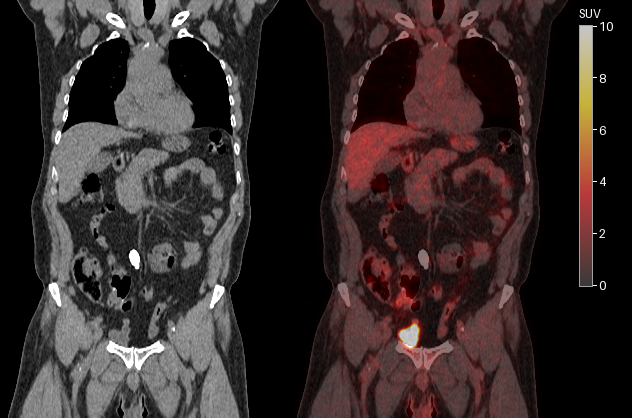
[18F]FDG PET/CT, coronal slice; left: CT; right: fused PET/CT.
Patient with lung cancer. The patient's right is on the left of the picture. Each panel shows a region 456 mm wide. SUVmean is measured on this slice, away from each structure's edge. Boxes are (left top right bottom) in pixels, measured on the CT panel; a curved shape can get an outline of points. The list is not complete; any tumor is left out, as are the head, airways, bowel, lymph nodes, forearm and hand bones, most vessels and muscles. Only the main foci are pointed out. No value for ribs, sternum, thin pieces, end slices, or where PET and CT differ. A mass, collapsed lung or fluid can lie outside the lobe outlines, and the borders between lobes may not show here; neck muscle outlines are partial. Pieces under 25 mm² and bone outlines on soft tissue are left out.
The plane lies in the front part of the trunk.
Urinary bladder (109 330 128 346): peak above SUV 10, the top of the scale. Gallbladder, (85 152 112 171), SUVmean 1.3. Liver (56 122 141 201): SUVmean 2.5. Left lower lobe at (219 124 231 132). Right lower lobe: (63 120 104 130). The right middle lobe is at (66 79 123 125), SUVmean 0.5. Left upper lobe (169 37 229 126): SUVmean 0.4. Right upper lobe, (76 39 128 81), SUVmean 0.5. Pancreas, (115 148 168 203), SUVmean 1.6. The stomach is at (162 135 189 151), SUVmean 1.9. The left thyroid lobe is at (150 0 166 23), SUVmean 1.0. The right thyroid lobe is at (131 0 145 25), SUVmean 1.2. Myocardium, outline 165,92 177,92 182,96 188,97 191,101 192,110 194,111 194,123 187,130 177,134 165,134 156,130 152,125 150,109 156,112 161,125 168,129 178,129 185,126 189,119 187,105 180,98 171,98 166,102 162,102 160,97, SUVmean 1.2. Right atrium (113 84 140 128): SUVmean 1.3. Left ventricle, (151 99 188 128), SUVmean 1.3. Right ventricle (137 109 154 130): SUVmean 1.2. Aorta (128 45 161 102): SUVmean 1.4. Left external iliac or femoral artery: (167 321 175 331). Right external iliac or femoral artery at (91 317 102 327). The left external iliac or femoral vein is at (167 328 173 342). Right external iliac or femoral vein at (93 326 102 342). Right femoral vein at (87 351 91 359). Portal and splenic vein: (143 165 151 170). The pulmonary artery is at (151 66 171 91), SUVmean 1.4. Left iliopsoas (176 292 211 370): SUVmean 1.0. Right iliopsoas (56 298 90 365): SUVmean 0.9. The left pubic bone is at (134 341 163 368), SUVmean 1.5. Left ilium, (211 285 222 306), SUVmean 0.9. Right pubic bone (107 341 133 366): SUVmean 2.0. The right ilium is at (49 283 60 305), SUVmean 0.9. Left clavicle (172 11 188 25): SUVmean 0.9. Right clavicle, (106 13 123 27), SUVmean 1.2. The right ribs are at (106 32 118 40) and (92 45 97 53) and (77 60 81 68) and (70 77 73 85) and (65 96 67 104) and (63 111 67 121) and (56 131 59 143) and (52 167 56 179). Left ribs: (178 30 192 36) and (203 41 208 50) and (220 60 224 68) and (226 75 230 85) and (229 96 233 104) and (230 116 234 126) and (234 142 238 153) and (237 171 239 183).
On PET there is increased uptake at (109 322 130 348), in or next to the urinary bladder (peak above SUV 10, the top of the scale).